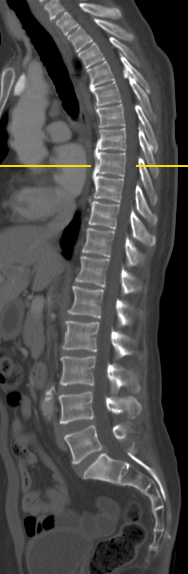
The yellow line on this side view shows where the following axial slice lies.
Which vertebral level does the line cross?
The line crosses the T8 vertebral body.
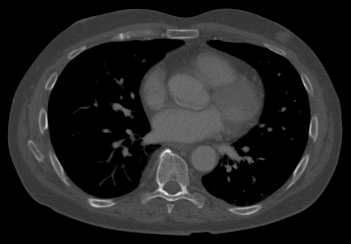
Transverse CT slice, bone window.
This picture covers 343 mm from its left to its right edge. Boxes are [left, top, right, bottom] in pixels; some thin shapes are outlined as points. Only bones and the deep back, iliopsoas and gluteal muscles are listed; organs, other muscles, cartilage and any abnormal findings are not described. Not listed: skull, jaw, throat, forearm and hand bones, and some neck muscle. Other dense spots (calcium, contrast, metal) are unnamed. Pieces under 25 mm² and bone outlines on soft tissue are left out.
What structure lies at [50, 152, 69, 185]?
Right 7th rib.
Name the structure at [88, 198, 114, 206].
Right 8th rib.
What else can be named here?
Left 4th rib: [264, 44, 284, 55]
Right 4th rib: [68, 47, 84, 58]
Left deep back muscles: [175, 203, 220, 220]
Left 7th rib: [287, 155, 307, 188]
Part of T7: [167, 204, 172, 211]
Left 8th rib: [228, 204, 260, 214]
Left 6th rib: [308, 115, 317, 140]
T8 vertebra: outline 167,149 186,162 186,189 188,193 203,197 200,207 184,197 168,200 156,195 142,201 143,193 159,188 156,176 160,155
Right 6th rib: [39, 109, 47, 134]
Sternum: [166, 29, 198, 38]
Right scapula: [28, 141, 43, 161]
Left 5th rib: [301, 73, 312, 94]
Right deep back muscles: [124, 199, 164, 218]
Right 5th rib: [45, 73, 57, 89]